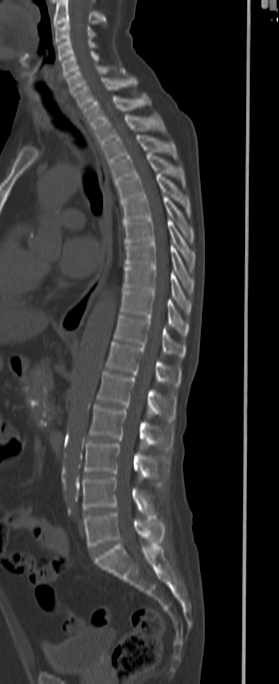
CT, curved sagittal reformat along the spine, bone window.
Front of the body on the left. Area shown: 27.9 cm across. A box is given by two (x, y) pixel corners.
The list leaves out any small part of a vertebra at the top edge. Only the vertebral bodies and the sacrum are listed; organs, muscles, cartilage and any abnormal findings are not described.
The vertebral bodies shown are:
C2: (54, 0)-(68, 26) (cut by the top edge)
C3: (56, 27)-(68, 38)
C4: (59, 42)-(71, 56)
C5: (63, 59)-(75, 71)
C6: (67, 74)-(83, 88)
C7: (75, 89)-(91, 105)
T1: (84, 104)-(102, 122)
T2: (95, 122)-(115, 141)
T3: (103, 141)-(124, 160)
T4: (111, 159)-(135, 179)
T5: (119, 178)-(142, 200)
T6: (123, 199)-(149, 218)
T7: (125, 222)-(154, 242)
T8: (126, 244)-(155, 265)
T9: (125, 268)-(155, 290)
T10: (122, 291)-(152, 314)
T11: (116, 317)-(147, 342)
T12: (108, 343)-(140, 371)
L1: (100, 374)-(133, 403)
L2: (90, 407)-(124, 437)
L3: (86, 443)-(119, 470)
L4: (83, 478)-(116, 506)
L5: (85, 513)-(119, 545)
Sacrum and coccyx: (93, 543)-(192, 671)